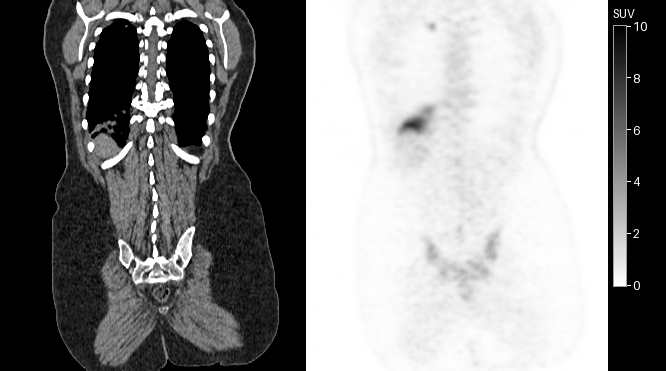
[18F]FDG PET/CT, coronal reformat; CT on the left, PET in inverted gray scale on the right.
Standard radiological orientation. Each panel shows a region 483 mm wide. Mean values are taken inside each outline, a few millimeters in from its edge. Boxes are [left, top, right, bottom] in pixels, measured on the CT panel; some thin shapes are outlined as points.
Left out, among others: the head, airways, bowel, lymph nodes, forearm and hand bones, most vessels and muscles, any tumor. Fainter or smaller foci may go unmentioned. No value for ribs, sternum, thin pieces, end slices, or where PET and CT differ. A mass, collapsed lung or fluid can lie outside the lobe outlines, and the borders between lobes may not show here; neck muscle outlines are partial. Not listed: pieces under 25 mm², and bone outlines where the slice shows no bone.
The plane lies in the back part of the trunk.
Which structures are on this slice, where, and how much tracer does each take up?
On this slice:
- Liver: [95, 133, 115, 156]; SUVmean 1.5
- Left lower lobe: [166, 22, 209, 143]; SUVmean 0.3
- Right lower lobe: [86, 21, 138, 128] and outline 128,114 129,119 127,120 127,134 124,143 121,145 112,137 125,134 125,129 123,126 128,117; SUVmean 0.4
- Left deep back muscles: [154, 124, 192, 254] and [155, 0, 171, 18]; SUVmean 0.8
- Right deep back muscles: [109, 124, 151, 258] and [130, 0, 149, 20]; SUVmean 0.6
- Left gluteus maximus: [171, 245, 231, 348]; SUVmean 0.6
- Right gluteus maximus: [97, 249, 151, 361]; SUVmean 0.6
- Left ilium: [175, 227, 193, 265]; SUVmean 2.6
- Right ilium: [118, 240, 133, 267]; SUVmean 2.6
- Sacrum: [132, 245, 182, 284]; SUVmean 2.2
- Left scapula: outline 205,9 216,19 219,19 226,9 228,13 226,20 221,24 221,31 226,47 225,66 224,45 219,24 214,18 207,18 204,14
- Right scapula: outline 77,2 83,14 89,19 101,13 100,18 94,18 87,24 86,35 83,39 79,59 79,43 84,35 86,26 78,14 76,8
- Vertebrae (parts of 16 levels): [150, 7, 154, 14] and [135, 13, 141, 21] and [165, 13, 171, 21] and [145, 17, 162, 27] and [142, 26, 150, 35] and [157, 26, 165, 35] and [145, 39, 146, 44] and [158, 43, 159, 50] and [144, 56, 146, 61] and [158, 58, 159, 63] and [144, 60, 146, 65] and [144, 71, 145, 76] and [157, 71, 159, 78] and [155, 82, 163, 100] and [142, 84, 146, 100] and [134, 101, 167, 115] and [136, 114, 141, 121] and [158, 116, 163, 123] and [146, 118, 153, 132] and [147, 137, 152, 147] and [148, 154, 152, 164] and [149, 172, 153, 183] and [152, 187, 156, 199] and [153, 204, 157, 216] and [151, 221, 155, 231]; SUVmean 1.5
- Right ribs: [106, 11, 134, 20] and [95, 28, 100, 35] and [137, 28, 141, 33] and [139, 41, 143, 48] and [89, 43, 94, 50] and [139, 52, 143, 61] and [88, 58, 93, 66] and [139, 66, 142, 76] and [85, 75, 89, 85] and [136, 81, 141, 89] and [83, 94, 87, 106] and [131, 97, 137, 106] and [130, 116, 135, 123] and [83, 120, 86, 128] and [88, 142, 93, 151] and outline 128,142 131,143 127,148 126,153 110,166 103,168 102,163 107,159 113,159 118,156
- Left ribs: [172, 9, 195, 18] and [200, 24, 206, 33] and [166, 28, 171, 33] and [161, 41, 165, 48] and [207, 41, 211, 48] and [160, 52, 164, 63] and [208, 54, 213, 65] and [160, 67, 165, 76] and [210, 75, 213, 83] and [161, 81, 168, 91] and [210, 92, 214, 102] and [166, 97, 173, 108] and [208, 114, 212, 123] and [166, 118, 173, 125] and [202, 135, 209, 145] and outline 172,144 178,146 179,149 186,154 197,157 196,162 190,162 189,160 177,155 177,152 172,147
A focus of increased uptake lies in the right lung field, in or next to the right lower lobe, at [94, 107, 126, 132]; peak SUV 8.3 in this picture.